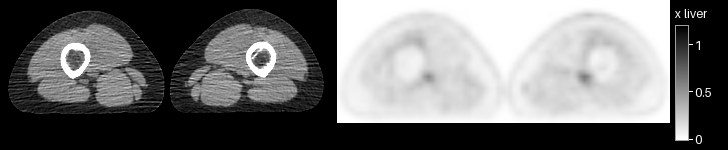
[18F]FDG PET/CT, transverse slice; CT on the left, PET in inverted gray scale on the right.
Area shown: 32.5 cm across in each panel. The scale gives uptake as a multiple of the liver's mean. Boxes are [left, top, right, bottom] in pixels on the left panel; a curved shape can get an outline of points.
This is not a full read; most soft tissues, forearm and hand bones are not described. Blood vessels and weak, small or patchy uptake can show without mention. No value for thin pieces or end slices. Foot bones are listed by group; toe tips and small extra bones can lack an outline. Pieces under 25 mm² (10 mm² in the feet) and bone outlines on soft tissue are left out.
Thigh level.
Outlined structures:
Left femur: [246, 41, 275, 77]; about 0.1 x liver
Right femur: [60, 42, 90, 78]; about 0.1 x liver